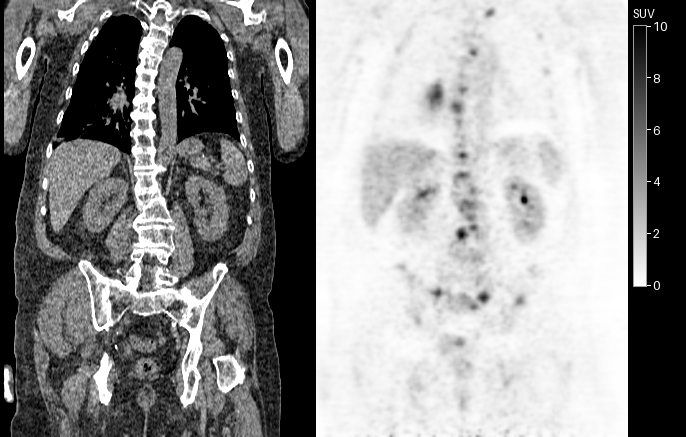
18F-FDG PET/CT, coronal slice; left: CT; right: PET, darker meaning more uptake.
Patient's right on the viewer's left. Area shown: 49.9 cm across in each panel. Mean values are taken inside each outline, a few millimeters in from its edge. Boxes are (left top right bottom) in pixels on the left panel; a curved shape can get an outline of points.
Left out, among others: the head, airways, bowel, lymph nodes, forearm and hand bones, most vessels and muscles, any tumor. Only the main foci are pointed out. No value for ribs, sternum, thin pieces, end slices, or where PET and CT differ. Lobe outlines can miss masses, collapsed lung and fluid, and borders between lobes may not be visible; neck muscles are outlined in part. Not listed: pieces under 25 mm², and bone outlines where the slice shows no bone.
The plane lies in the back part of the trunk.
Anatomy and uptake:
Left adrenal gland: (175 167 180 173)
Right adrenal gland: (121 161 126 172)
Left kidney: (185 174 228 241); SUVmean about 2.6, similar to the liver
Right kidney: (82 176 128 232); SUVmean about 2.4, similar to the liver
Liver: (49 139 120 232); SUVmean about 2.4
Left lower lobe: (175 56 239 140); SUVmean about 0.5, well below the liver
Right lower lobe: (57 68 135 151) and (53 143 56 147); SUVmean about 0.5, well below the liver
Left upper lobe: (169 15 227 74); SUVmean about 0.5, well below the liver
Right upper lobe: (77 15 140 74); SUVmean about 0.6, well below the liver
Spleen: (219 137 246 185) and (190 158 210 170); SUVmean about 1.7, below the liver
Stomach: (177 137 203 153); SUVmean about 1.9, below the liver
Aorta: (157 47 182 164); SUVmean about 1.6, below the liver
Portal and splenic vein: (214 163 219 168)
Left deep back muscles: (169 0 180 5)
Right deep back muscles: (141 0 154 5)
Right gluteus maximus: (40 356 46 370) and (60 422 64 430)
Left gluteus medius: (216 274 250 352); SUVmean about 0.5
Right gluteus medius: (39 266 87 352); SUVmean about 0.4
Left gluteus minimus: (207 302 221 350); SUVmean about 0.6
Left psoas: (173 206 191 271); SUVmean about 0.7
Left iliopsoas: (190 278 211 293); SUVmean about 0.9
Right psoas: (106 208 131 256); SUVmean about 0.9
Left ilium and ischium: outline 218,263 225,264 228,271 225,272 221,282 207,302 199,334 201,352 196,364 199,378 195,397 192,402 183,406 180,400 184,389 182,360 187,350 190,332 182,323 190,305 188,291 196,298 204,296 214,282 212,272 214,266; SUVmean about 1.2 outside the focus
Right ilium: (79 261 109 331); SUVmean about 1.5
Right hip bone: (93 353 111 404); SUVmean about 1.3
Sacrum: (105 279 189 325); SUVmean about 1.5 outside the foci
Left femur: (213 354 243 393); SUVmean about 0.5
Left humerus: (275 39 291 83); SUVmean about 0.4
Right humerus: (16 38 34 80); SUVmean about 0.5
Left scapula: outline 217,0 252,0 250,8 252,12 259,13 264,11 264,18 259,23 247,23 246,25 243,11 240,8; SUVmean about 1.0
Right scapula: outline 76,0 87,1 83,1 75,8 70,22 64,18 61,20 58,16 58,11 60,9 64,11 65,9 72,8; SUVmean about 1.0
Vertebrae (parts of 17 levels): (152 0 171 10) and (136 0 155 18) and outline 179,8 182,8 178,14 168,21 168,27 164,27 163,24 166,22 166,11 176,11 and (147 24 167 44) and (141 41 165 57) and (138 56 160 72) and (136 69 155 85) and (135 84 153 100) and (131 99 153 115) and (131 116 153 132) and (130 133 153 151) and (133 150 155 168) and (133 169 157 190) and (135 188 164 207) and (133 201 170 224) and (133 225 174 250) and (130 248 169 263) and (117 264 139 280) and (155 268 176 284); SUVmean about 2.0 away from the foci
Right ribs: (100 11 109 20) and (141 23 147 31) and (89 28 96 38) and (80 41 87 53) and (73 64 78 76) and (65 88 71 98) and (57 111 62 125) and (47 143 50 157) and (43 178 46 188) and (41 206 44 213)
Left ribs: (182 9 209 20) and (169 26 172 33) and (221 34 227 42) and (227 53 231 59) and (228 69 234 78) and (232 90 237 98) and (236 113 241 123) and (240 133 246 145) and (247 159 252 172) and (250 189 254 200) and (247 218 250 222)
On PET there is increased uptake at (195 184 200 188), (204 189 212 205) and (208 221 212 226), in or next to the left kidney (highest among them: peak over SUV 10, where the scale ends). On PET there is increased uptake at (99 188 118 200) and (99 208 101 211), in or next to the right kidney (highest among them: peak SUV 7.3 in this picture).
Focal uptake in the spine, at (140 227 151 241): peak SUV 9.9 in this picture. A focus of increased uptake lies in the sacrum, at (161 291 172 303); peak SUV 8.5 in this picture. Focal uptake in the spine, at (141 152 150 158): peak SUV 7.8 in this picture. There is a focus of increased uptake in the chest, right of the midline, next to the right lower lobe (peak SUV 7.6 in this picture), at (110 83 126 110). Focal uptake in the sacrum, at (116 289 125 297): peak SUV 7.3 in this picture. Focal uptake in the spine, at (139 173 152 177): peak SUV 6.9 in this picture.
Further areas of uptake in the abdomen or pelvis: (140 339 145 344); peak SUV 4.6 in this picture.